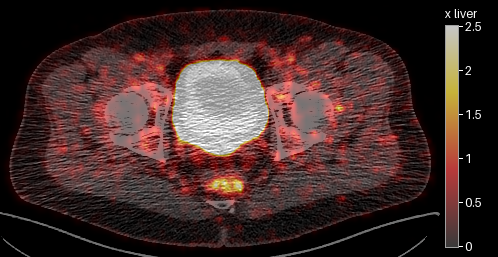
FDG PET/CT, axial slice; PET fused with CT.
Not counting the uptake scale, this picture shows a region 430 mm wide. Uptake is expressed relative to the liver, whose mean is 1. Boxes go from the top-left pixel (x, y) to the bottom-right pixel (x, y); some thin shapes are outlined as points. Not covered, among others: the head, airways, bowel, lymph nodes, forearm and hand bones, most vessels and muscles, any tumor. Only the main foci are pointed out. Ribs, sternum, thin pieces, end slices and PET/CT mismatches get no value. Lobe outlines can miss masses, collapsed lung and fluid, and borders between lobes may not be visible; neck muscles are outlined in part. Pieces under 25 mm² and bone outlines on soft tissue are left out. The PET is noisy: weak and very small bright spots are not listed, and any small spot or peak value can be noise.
Pelvic level.
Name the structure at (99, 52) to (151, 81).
Right iliopsoas, mean uptake 0.3 times the liver's.
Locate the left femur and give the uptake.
At (290, 88) to (333, 131); mean uptake 0.2 times the liver's.
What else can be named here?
Sacrum: (207, 199) to (234, 211)
Left external iliac or femoral artery: (284, 53) to (294, 63)
Left gluteus minimus: outline (352, 82) (357, 87) (354, 125) (334, 146) (329, 146) (329, 139) (343, 120); mean uptake 0.3 times the liver's
Left iliopsoas: (284, 49) to (335, 83); mean uptake 0.3 times the liver's
Right external iliac or femoral vein: (149, 59) to (163, 75)
Right femur: (104, 91) to (148, 133); mean uptake 0.2 times the liver's
Right ilium and acetabulum: (113, 82) to (172, 161); mean uptake 0.6 times the liver's
Left ilium and acetabulum: (266, 81) to (325, 160); mean uptake 0.6 times the liver's
Left gluteus medius: (338, 89) to (383, 160); mean uptake 0.3 times the liver's
Left gluteus maximus: outline (386, 142) (394, 147) (395, 165) (377, 183) (310, 198) (272, 214) (250, 217) (242, 211) (256, 192) (279, 176) (306, 167) (338, 166) (358, 161); mean uptake 0.2 times the liver's
Urinary bladder: outline (203, 64) (232, 67) (239, 79) (222, 75) (204, 77) (195, 82) (192, 95) (207, 124) (205, 129) (196, 130) (185, 120) (186, 103) (190, 99) (186, 77) (190, 69) and (243, 107) to (255, 125); peak above 2.5 times the liver's mean, the top of the scale
Right gluteus maximus: (50, 149) to (201, 218); mean uptake 0.1 times the liver's
Right external iliac or femoral artery: (133, 53) to (149, 63)
Left external iliac or femoral vein: (272, 61) to (283, 75)
Right gluteus medius: (49, 98) to (92, 160); mean uptake 0.3 times the liver's
Right gluteus minimus: (81, 115) to (114, 148); mean uptake 0.3 times the liver's
Increased uptake in or close to the urinary bladder lies at (173, 60) to (267, 154); peak above 2.5 times the liver's mean, the top of the scale. The bladder's area of uptake on PET is larger than its outline on the CT.
Further areas of uptake in the abdomen or pelvis: (236, 182) to (241, 189); peak above 2.5 times the liver's mean, the top of the scale.